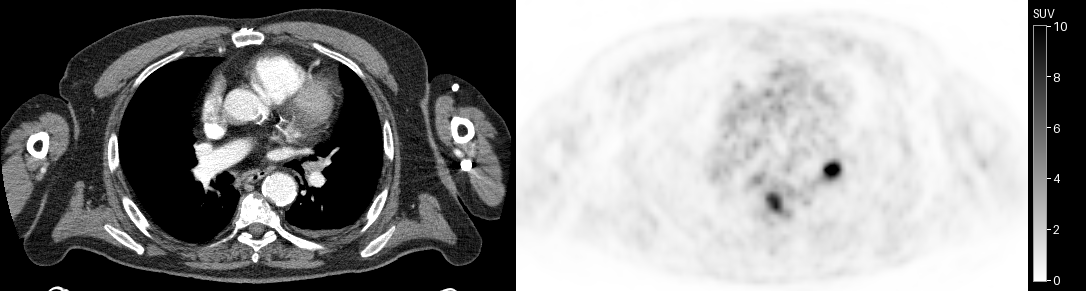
18F-FDG PET/CT, transverse slice; CT on the left, PET in inverted gray scale on the right.
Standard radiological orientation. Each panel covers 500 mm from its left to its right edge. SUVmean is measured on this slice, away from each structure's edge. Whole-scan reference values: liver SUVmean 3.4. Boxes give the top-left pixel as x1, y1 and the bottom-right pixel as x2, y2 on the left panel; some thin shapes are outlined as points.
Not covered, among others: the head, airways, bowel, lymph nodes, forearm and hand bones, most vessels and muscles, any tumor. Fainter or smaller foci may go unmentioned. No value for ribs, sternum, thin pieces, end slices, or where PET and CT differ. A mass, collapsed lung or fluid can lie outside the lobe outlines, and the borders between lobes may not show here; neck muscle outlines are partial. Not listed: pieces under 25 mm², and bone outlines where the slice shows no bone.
The slice passes through the chest.
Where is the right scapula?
Outline 107,224 125,233 143,249 142,252 139,253 116,239 106,230 105,225.
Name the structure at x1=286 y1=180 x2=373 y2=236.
Left lower lobe, SUVmean 0.9, well below the liver.
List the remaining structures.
Aorta: x1=224 y1=89 x2=265 y2=120 and x1=261 y1=172 x2=296 y2=205; SUVmean 2.3, below the liver
Vertebrae (parts of three levels): x1=240 y1=194 x2=271 y2=226 and x1=238 y1=234 x2=251 y2=245 and x1=251 y1=235 x2=276 y2=250 and x1=252 y1=254 x2=257 y2=260; SUVmean 2.4 away from the focus
Left humerus: x1=451 y1=117 x2=473 y2=143; SUVmean 0.6
Right ventricle: x1=243 y1=52 x2=308 y2=100; SUVmean 2.0, below the liver
Myocardium: x1=283 y1=75 x2=337 y2=133; SUVmean 1.6, below the liver
Right middle lobe: x1=120 y1=74 x2=205 y2=176; SUVmean 0.5, well below the liver
Sternum: x1=232 y1=29 x2=263 y2=47
Right lower lobe: x1=144 y1=184 x2=239 y2=242; SUVmean 0.8, well below the liver
Left upper lobe: x1=317 y1=66 x2=382 y2=193; SUVmean 0.7, well below the liver
Right upper lobe: x1=143 y1=58 x2=219 y2=94 and x1=124 y1=169 x2=197 y2=206; SUVmean 0.4, well below the liver
Right ribs: x1=134 y1=53 x2=179 y2=85 and x1=109 y1=137 x2=117 y2=173 and outline 124,200 133,203 145,218 148,224 146,233 151,237 144,234 129,216 124,206
Right atrium: x1=200 y1=78 x2=225 y2=126; SUVmean 1.7, below the liver
Pulmonary artery: x1=200 y1=141 x2=248 y2=177 and x1=315 y1=175 x2=322 y2=183; SUVmean 2.3, below the liver
Right deep back muscles: x1=214 y1=243 x2=250 y2=262; SUVmean 0.8
Left scapula: outline 392,227 391,234 377,251 368,256 361,254 372,241
Right humerus: x1=27 y1=132 x2=48 y2=158; SUVmean 0.6
Left deep back muscles: x1=261 y1=243 x2=303 y2=262; SUVmean 0.7
Left ribs: x1=315 y1=44 x2=362 y2=76 and x1=385 y1=123 x2=393 y2=160 and x1=361 y1=190 x2=385 y2=231 and outline 276,218 278,218 280,226 289,234 320,247 308,248 295,244 274,228 273,224
A focus of increased uptake lies in the chest, left of the midline, next to the left upper lobe, at x1=307 y1=160 x2=325 y2=179; peak above SUV 10, the top of the scale. A focus of increased uptake lies at the edge of the spine, at x1=250 y1=192 x2=265 y2=211; peak SUV 9.1 in this picture. At the edge of a vertebra, degenerative change or muscle can take up FDG; infection, inflammation or a tumor can look the same.